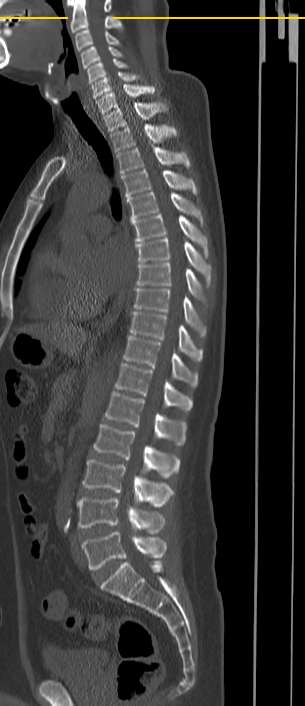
The yellow line on this side view shows where the following axial slice lies.
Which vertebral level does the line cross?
The line crosses the C2 vertebral body.
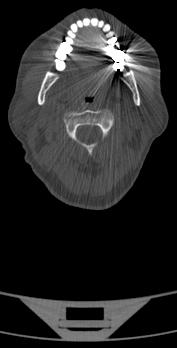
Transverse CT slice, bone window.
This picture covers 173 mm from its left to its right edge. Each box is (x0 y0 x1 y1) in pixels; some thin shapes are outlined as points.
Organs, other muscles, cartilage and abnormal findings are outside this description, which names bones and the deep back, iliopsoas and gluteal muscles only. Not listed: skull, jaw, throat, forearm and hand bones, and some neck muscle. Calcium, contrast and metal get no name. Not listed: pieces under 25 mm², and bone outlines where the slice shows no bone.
| Structure | Location |
|---|---|
| C2 vertebra | (63 109 112 139) and (83 144 94 152) |